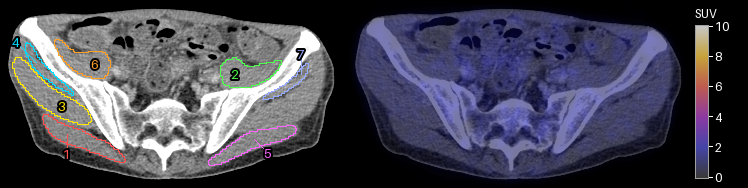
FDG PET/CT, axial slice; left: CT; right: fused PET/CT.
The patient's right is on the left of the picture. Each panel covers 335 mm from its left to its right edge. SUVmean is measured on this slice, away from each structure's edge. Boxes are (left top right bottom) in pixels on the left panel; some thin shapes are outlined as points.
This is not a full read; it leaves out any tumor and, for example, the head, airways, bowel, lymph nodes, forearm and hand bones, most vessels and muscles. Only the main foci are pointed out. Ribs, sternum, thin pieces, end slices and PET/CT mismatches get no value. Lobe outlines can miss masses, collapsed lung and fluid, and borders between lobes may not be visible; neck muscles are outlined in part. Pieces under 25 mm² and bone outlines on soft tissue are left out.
The slice passes through the pelvis.
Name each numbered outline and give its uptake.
1: right gluteus maximus, mean SUV 0.6
2: left iliopsoas muscle, mean SUV 0.9
3: right gluteus medius, mean SUV 0.8
4: right gluteus minimus, mean SUV 0.9
5: left gluteus maximus, mean SUV 0.7
6: right iliopsoas muscle, mean SUV 0.9
7: left gluteus minimus
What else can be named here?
Left iliac artery: (212 71 219 81)
Right iliac artery: (112 65 119 75)
Left iliac vein: (206 76 214 82)
Right iliac vein: (120 71 127 76)
Left paraspinal muscles: (171 154 194 172); mean SUV 0.6
Right paraspinal muscles: (131 149 159 170); mean SUV 0.6
Left gluteus medius: outline 314,66 321,69 322,82 315,102 307,111 293,118 272,119 240,128 252,111 295,89; mean SUV 0.8
Left iliac bone: outline 302,31 315,36 318,48 304,57 284,84 252,102 230,136 216,150 208,152 209,137 222,111 225,92 234,88 251,88 270,79 299,41; mean SUV 1.2
Right iliac bone: outline 26,19 36,19 37,27 72,71 107,86 104,90 110,99 121,148 106,138 82,96 55,75 31,39 20,31; mean SUV 1.2
Sacrum: (108 86 224 168); mean SUV 1.2